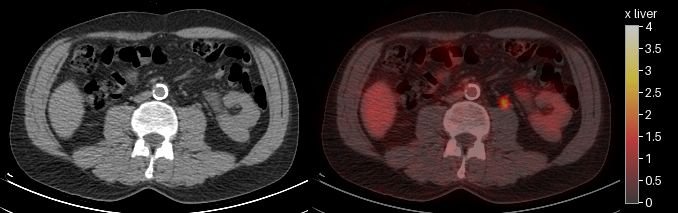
PET/CT with FDG, axial view; CT on the left, PET fused with CT on the right.
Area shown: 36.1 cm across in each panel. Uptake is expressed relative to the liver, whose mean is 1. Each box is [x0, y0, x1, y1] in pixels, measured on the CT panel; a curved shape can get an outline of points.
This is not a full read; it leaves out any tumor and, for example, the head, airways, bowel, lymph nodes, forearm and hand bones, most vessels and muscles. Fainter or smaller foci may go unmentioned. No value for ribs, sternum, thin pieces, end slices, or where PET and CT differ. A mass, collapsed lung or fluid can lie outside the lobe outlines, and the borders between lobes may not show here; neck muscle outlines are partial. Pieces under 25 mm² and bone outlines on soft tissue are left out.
Abdominal level.
| Structure | Location | Uptake |
|---|---|---|
| liver | [48, 80, 84, 137] | mean uptake on this slice 0.9 times the whole liver's mean |
| aorta | [152, 84, 167, 98] | - |
| inferior vena cava | [135, 92, 149, 101] | - |
| left deep back muscles | [157, 154, 205, 185] | mean uptake 0.3 times the liver's |
| right deep back muscles | [96, 152, 144, 183] | mean uptake 0.3 times the liver's |
| left psoas | [178, 107, 204, 148] | mean uptake 0.2 times the liver's |
| right psoas | [104, 106, 131, 142] | mean uptake 0.2 times the liver's |
| vertebrae (parts of two levels) | [131, 102, 177, 158] and [138, 147, 147, 155] and [155, 147, 167, 157] and [146, 159, 152, 177] | - |